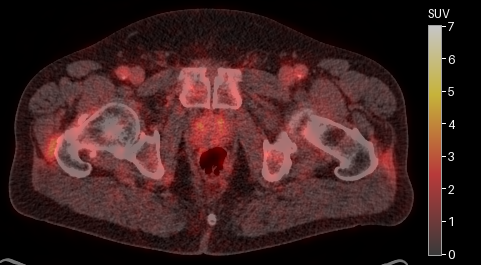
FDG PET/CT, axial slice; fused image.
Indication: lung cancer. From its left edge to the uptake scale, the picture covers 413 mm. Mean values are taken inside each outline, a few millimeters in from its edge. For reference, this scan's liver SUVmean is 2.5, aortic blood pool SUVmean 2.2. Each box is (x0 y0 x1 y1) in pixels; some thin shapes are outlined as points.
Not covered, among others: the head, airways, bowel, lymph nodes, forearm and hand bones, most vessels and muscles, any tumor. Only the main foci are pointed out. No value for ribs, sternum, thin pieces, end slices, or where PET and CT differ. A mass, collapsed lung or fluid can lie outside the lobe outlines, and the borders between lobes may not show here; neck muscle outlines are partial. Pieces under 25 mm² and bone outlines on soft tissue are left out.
Pelvic level.
| Structure | Location | Uptake |
|---|---|---|
| left femoral artery | (295 65 306 77) | - |
| right femoral artery | (116 66 129 79) | - |
| left femoral vein | (280 68 294 84) | - |
| right femoral vein | (129 68 143 82) | - |
| left gluteus maximus | (233 180 389 234) | SUVmean 0.6 |
| right gluteus maximus | (40 172 183 233) | SUVmean 0.7 |
| right gluteus medius | (38 134 51 157) | - |
| left iliopsoas | (310 80 346 117) | SUVmean 0.9 |
| right iliopsoas | (83 75 115 101) | SUVmean 0.8 |
| left ischium | (263 135 296 181) | SUVmean 1.5 |
| left pubic bone | (213 68 242 110) | SUVmean 1.5 |
| right acetabulum and ischium | (115 129 163 179) | SUVmean 1.1 |
| right pubic bone | (178 68 209 107) | SUVmean 1.7 |
| coccyx or lowest sacrum | (207 214 216 224) | - |
| left femur | (288 107 377 180) | SUVmean 0.7 |
| right femur | (54 102 140 176) | SUVmean 0.8 |